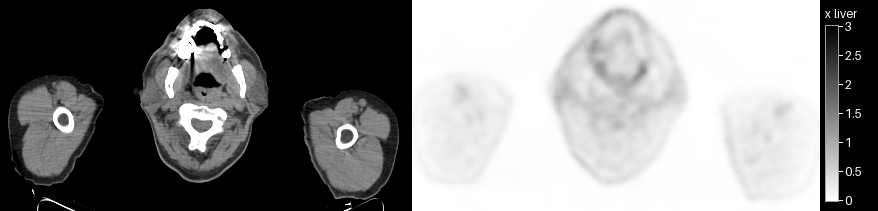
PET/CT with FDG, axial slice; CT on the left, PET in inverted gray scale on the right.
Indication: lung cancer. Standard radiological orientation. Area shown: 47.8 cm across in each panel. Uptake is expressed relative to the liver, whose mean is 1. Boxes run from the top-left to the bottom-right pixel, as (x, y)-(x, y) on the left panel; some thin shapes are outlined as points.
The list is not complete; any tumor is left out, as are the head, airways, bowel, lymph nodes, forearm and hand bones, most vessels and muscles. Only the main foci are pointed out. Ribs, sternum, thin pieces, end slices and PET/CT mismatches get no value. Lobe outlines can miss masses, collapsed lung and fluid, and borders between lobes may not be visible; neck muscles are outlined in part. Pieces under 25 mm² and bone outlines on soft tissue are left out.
Level of the upper cervical spine.
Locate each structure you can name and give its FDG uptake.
[{"structure": "left humerus", "location": "(336, 124)-(357, 148)", "uptake": "mean uptake 0.3 times the liver's"}, {"structure": "right humerus", "location": "(53, 108)-(73, 132)", "uptake": "mean uptake 0.3 times the liver's"}, {"structure": "cervical vertebra", "location": "(180, 104)-(225, 151)", "uptake": "mean uptake 0.6 times the liver's"}]